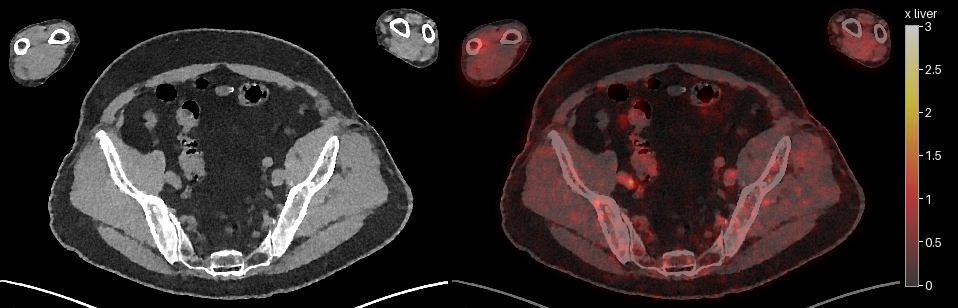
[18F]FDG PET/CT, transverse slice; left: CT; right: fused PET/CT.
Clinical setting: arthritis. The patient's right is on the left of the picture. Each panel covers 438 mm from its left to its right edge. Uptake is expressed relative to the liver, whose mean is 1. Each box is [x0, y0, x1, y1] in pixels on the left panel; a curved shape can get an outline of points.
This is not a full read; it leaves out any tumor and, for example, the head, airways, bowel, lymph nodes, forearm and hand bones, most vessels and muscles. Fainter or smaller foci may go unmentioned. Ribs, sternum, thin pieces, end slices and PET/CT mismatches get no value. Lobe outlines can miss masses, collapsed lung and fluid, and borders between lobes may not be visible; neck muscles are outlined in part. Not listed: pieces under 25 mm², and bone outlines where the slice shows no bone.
Pelvis.
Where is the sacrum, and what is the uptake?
Outline 171,216 175,217 187,237 191,252 202,260 219,251 238,251 245,257 250,256 270,233 273,250 270,264 252,267 241,276 231,273 211,275 205,270 185,266 179,259 179,236; mean uptake 0.4 times the liver's.
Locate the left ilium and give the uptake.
Outline 334,134 339,147 333,173 327,183 311,196 304,218 287,249 282,255 275,255 272,233 289,191 305,180; mean uptake 0.4 times the liver's.
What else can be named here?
Left gluteus minimus: outline 345,139 358,140 354,158 340,184 324,198 315,199 316,192 335,173 339,148; mean uptake 0.5 times the liver's
Right iliopsoas: [113, 137, 163, 191]; mean uptake 0.3 times the liver's
Right iliac vein: [171, 174, 181, 187]
Right gluteus medius: outline 82,154 89,155 101,187 144,220 149,238 137,238 77,207 73,199 74,171; mean uptake 0.3 times the liver's
Right gluteus maximus: outline 96,225 107,226 138,243 166,260 172,270 153,270 128,258 99,236; mean uptake 0.3 times the liver's
Left gluteus maximus: outline 353,215 360,215 361,225 352,235 297,267 289,270 276,268 305,242; mean uptake 0.3 times the liver's
Right iliac artery: [165, 171, 173, 181]
Left gluteus medius: outline 359,142 369,148 374,159 381,185 380,198 305,233 305,223 341,184 353,165; mean uptake 0.3 times the liver's
Left iliac vein: [271, 168, 284, 185]
Right ilium: outline 100,130 112,142 125,175 146,193 159,197 164,204 176,233 176,258 173,262 166,261 157,247 142,205 114,183 97,137; mean uptake 0.5 times the liver's
Left iliac artery: [262, 157, 272, 165]
Left iliopsoas: [284, 117, 337, 182]; mean uptake 0.3 times the liver's
Right gluteus minimus: outline 94,145 100,149 116,187 133,200 136,207 131,207 102,187 90,158 90,149; mean uptake 0.4 times the liver's